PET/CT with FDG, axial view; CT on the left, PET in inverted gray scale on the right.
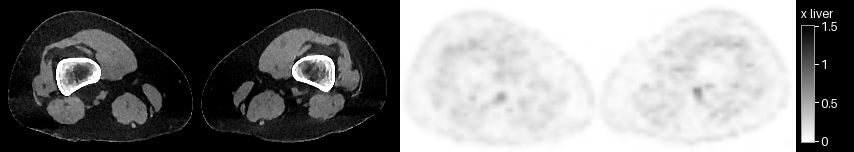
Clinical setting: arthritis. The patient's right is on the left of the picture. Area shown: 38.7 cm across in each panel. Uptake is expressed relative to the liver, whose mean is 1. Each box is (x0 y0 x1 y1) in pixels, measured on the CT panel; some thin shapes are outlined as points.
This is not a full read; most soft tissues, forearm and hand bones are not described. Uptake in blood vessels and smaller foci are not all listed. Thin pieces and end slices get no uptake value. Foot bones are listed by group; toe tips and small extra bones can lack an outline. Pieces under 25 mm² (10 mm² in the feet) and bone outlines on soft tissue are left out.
Thigh level.
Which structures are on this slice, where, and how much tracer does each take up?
Anatomy and uptake:
Left femur: (292 54 334 90); about 0.1 x liver
Right femur: (56 57 101 94); about 0.1 x liver